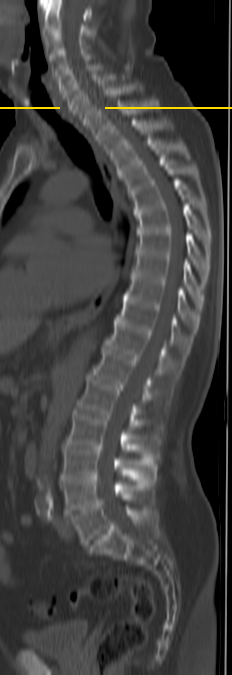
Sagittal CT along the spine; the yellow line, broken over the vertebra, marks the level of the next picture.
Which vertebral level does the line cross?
The line crosses the C7 vertebral body.
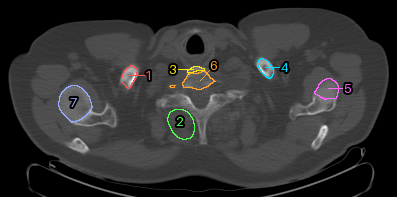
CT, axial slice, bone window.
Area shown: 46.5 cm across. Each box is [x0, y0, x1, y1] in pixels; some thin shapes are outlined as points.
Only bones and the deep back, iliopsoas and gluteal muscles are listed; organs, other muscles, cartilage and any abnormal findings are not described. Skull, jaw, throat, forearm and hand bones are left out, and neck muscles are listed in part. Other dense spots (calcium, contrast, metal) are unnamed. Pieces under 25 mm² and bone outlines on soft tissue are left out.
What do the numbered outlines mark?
1: right clavicle
2: right paraspinal muscles
3: C6
4: left clavicle
5: left humerus
6: C7
7: right humerus
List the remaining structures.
Part of T1: outline 226,92 234,99 207,118 205,143 199,142 198,123 186,107 163,106 165,95 181,93 196,108 202,109 208,104 212,94
Left rib 1: [229, 90, 245, 98]
Right rib 1: [157, 98, 164, 105]
Left scapula: [290, 94, 336, 117] and [312, 124, 328, 148]
Right scapula: [73, 104, 116, 126] and [66, 138, 88, 152]
Left paraspinal muscles: [208, 110, 234, 141]